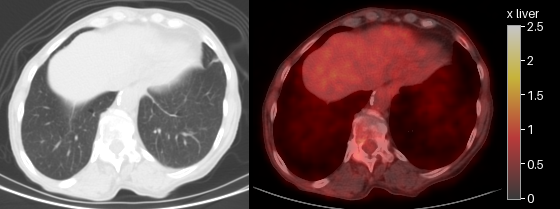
FDG PET/CT, axial view (lung window); CT on the left, PET fused with CT on the right.
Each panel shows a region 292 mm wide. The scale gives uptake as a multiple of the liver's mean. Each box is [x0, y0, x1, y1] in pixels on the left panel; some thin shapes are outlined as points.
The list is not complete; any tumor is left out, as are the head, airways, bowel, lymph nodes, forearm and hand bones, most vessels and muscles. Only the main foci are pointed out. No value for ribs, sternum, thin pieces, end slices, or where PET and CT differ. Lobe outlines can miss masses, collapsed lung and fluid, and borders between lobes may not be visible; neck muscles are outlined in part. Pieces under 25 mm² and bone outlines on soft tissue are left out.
Lower chest and upper abdomen.
[{"structure": "liver", "location": "[50, 28, 153, 98]", "uptake": "here 0.9 times the whole liver's mean"}, {"structure": "left lower lobe", "location": "[137, 66, 226, 167]", "uptake": "mean uptake 0.4 times the liver's"}, {"structure": "right lower lobe", "location": "[21, 29, 117, 179]", "uptake": "mean uptake 0.4 times the liver's"}, {"structure": "right middle lobe", "location": "[82, 28, 93, 30]"}, {"structure": "left upper lobe", "location": "[201, 43, 223, 70]"}, {"structure": "myocardium", "location": "[173, 49, 195, 72]"}, {"structure": "right ventricle", "location": "[153, 41, 182, 58]"}, {"structure": "aorta", "location": "[117, 88, 139, 110]", "uptake": "mean uptake 0.7 times the liver's"}, {"structure": "inferior vena cava", "location": "[104, 75, 126, 89]", "uptake": "mean uptake 0.7 times the liver's"}, {"structure": "left deep back muscles", "location": "[122, 162, 163, 186]", "uptake": "mean uptake 0.3 times the liver's"}, {"structure": "right deep back muscles", "location": "[74, 166, 113, 194]", "uptake": "mean uptake 0.4 times the liver's"}, {"structure": "vertebrae (parts of two levels)", "location": "[99, 116, 140, 161] and [107, 158, 122, 171]", "uptake": "mean uptake 0.8 times the liver's"}, {"structure": "right ribs", "location": "[47, 40, 62, 53] and [28, 66, 36, 81] and [18, 103, 22, 120] and [92, 142, 101, 160] and [21, 152, 35, 174] and [60, 179, 76, 186]"}, {"structure": "left ribs", "location": "[205, 37, 215, 48] and [224, 64, 230, 79] and [223, 100, 227, 115] and [214, 129, 223, 148] and [141, 150, 153, 160] and [167, 166, 195, 177]"}]